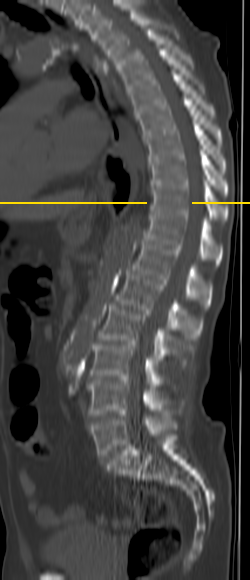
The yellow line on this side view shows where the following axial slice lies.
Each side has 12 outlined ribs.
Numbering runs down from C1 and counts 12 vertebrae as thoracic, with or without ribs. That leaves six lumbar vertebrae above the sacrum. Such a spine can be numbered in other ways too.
The line runs through the body of T11.
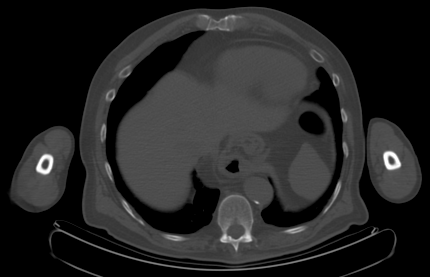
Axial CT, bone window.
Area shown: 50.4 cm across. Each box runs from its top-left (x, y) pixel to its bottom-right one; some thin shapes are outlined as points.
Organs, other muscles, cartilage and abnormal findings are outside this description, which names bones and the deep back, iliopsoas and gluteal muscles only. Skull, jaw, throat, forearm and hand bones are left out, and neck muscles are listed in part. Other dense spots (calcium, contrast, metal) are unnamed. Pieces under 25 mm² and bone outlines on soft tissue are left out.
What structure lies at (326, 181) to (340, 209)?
Left 10th rib.
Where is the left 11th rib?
At (283, 227) to (306, 233).
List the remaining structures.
Left 7th rib: (332, 74) to (339, 86)
Sternum: (205, 18) to (232, 30)
Right 6th rib: (119, 66) to (130, 77)
Right 11th rib: (163, 234) to (185, 240)
Left 8th rib: (341, 109) to (346, 122)
T11 vertebra: (218, 195) to (252, 250)
Left deep back muscles: (241, 236) to (285, 258)
Right 7th rib: (106, 90) to (113, 101)
Right humerus: (36, 153) to (53, 175)
Right 9th rib: (105, 162) to (111, 180)
Right 8th rib: (101, 124) to (105, 142)
Left 6th rib: (311, 50) to (323, 62)
Right deep back muscles: (192, 241) to (230, 257)
Left 9th rib: (343, 142) to (347, 156)
Right 10th rib: (122, 200) to (143, 225)
Left humerus: (383, 150) to (400, 170)